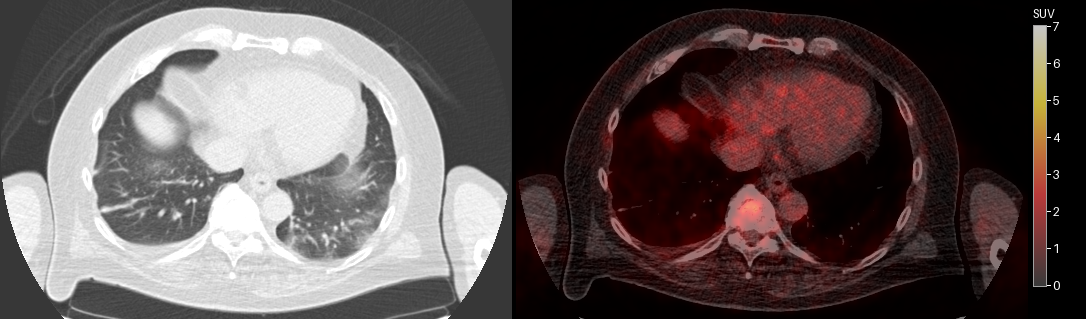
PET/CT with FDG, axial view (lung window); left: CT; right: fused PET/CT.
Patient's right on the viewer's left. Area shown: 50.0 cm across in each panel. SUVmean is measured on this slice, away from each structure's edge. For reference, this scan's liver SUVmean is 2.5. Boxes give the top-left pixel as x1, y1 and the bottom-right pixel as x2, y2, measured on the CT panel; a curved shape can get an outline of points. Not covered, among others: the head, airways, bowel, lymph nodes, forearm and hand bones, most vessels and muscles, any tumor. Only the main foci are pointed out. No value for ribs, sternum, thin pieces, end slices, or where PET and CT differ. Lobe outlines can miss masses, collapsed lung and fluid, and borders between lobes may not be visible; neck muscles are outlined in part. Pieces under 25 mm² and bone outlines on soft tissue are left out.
Lower chest and upper abdomen.
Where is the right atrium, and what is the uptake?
At x1=209 y1=91 x2=257 y2=147; SUVmean 1.5, below the liver.
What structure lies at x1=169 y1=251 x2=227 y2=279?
Right deep back muscles, SUVmean 0.7.
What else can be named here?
Inferior vena cava: x1=204 y1=137 x2=247 y2=170; SUVmean 1.4, below the liver
Left ventricle: x1=284 y1=94 x2=347 y2=147; SUVmean 1.4, below the liver
Vertebrae (parts of two levels): x1=213 y1=188 x2=260 y2=232 and x1=213 y1=234 x2=228 y2=241 and x1=245 y1=237 x2=257 y2=242 and outline 212,239 228,243 233,248 240,247 244,243 249,245 257,243 260,249 257,252 242,253 232,264 229,256 216,247; SUVmean 1.3
Right ventricle: x1=237 y1=68 x2=328 y2=125; SUVmean 1.4, below the liver
Right middle lobe: outline 188,49 214,49 219,54 196,73 169,68 160,91 165,99 124,94 164,58
Left humerus: x1=474 y1=239 x2=491 y2=266; SUVmean 0.4
Right lower lobe: x1=94 y1=94 x2=242 y2=245; SUVmean 0.5, well below the liver
Left lower lobe: x1=275 y1=154 x2=396 y2=261; SUVmean 0.3, well below the liver
Liver: x1=141 y1=115 x2=163 y2=136
Myocardium: x1=268 y1=85 x2=354 y2=167; SUVmean 1.1, below the liver
Aorta: x1=263 y1=191 x2=291 y2=221; SUVmean 1.2, below the liver
Left deep back muscles: x1=240 y1=259 x2=302 y2=293; SUVmean 0.5
Right ribs: outline 161,51 165,53 156,65 139,79 131,82 135,68 141,61 148,55 and x1=92 y1=109 x2=102 y2=133 and x1=83 y1=168 x2=91 y2=190 and x1=95 y1=218 x2=123 y2=248 and outline 211,225 213,230 198,248 177,258 167,259 169,255 180,251 206,233
Sternum: x1=242 y1=34 x2=279 y2=51
Left upper lobe: x1=357 y1=83 x2=394 y2=159; SUVmean 0.2, well below the liver
Left ribs: x1=380 y1=94 x2=396 y2=125 and x1=397 y1=158 x2=405 y2=182 and x1=380 y1=206 x2=393 y2=230 and x1=259 y1=227 x2=298 y2=261 and x1=328 y1=248 x2=370 y2=271